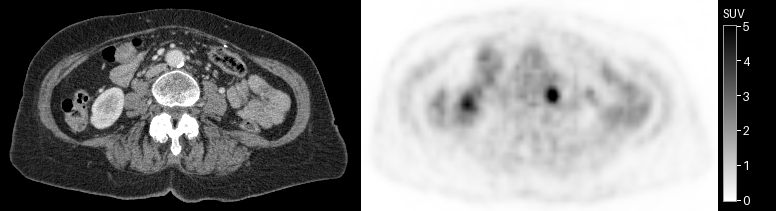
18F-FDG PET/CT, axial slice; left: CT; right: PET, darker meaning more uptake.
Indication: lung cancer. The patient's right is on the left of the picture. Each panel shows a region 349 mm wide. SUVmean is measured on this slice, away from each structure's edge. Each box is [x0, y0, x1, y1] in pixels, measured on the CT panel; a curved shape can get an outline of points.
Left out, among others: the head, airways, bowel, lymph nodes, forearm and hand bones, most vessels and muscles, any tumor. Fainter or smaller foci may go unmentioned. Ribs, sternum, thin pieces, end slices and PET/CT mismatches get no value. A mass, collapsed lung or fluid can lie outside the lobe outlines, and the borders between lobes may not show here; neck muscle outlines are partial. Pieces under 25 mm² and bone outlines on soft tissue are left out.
The slice passes through the abdomen.
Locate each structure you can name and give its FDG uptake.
[{"structure": "right kidney", "location": "[91, 88, 124, 127]", "uptake": "SUVmean 2.9"}, {"structure": "aorta", "location": "[166, 49, 185, 67]", "uptake": "SUVmean 2.0"}, {"structure": "inferior vena cava", "location": "[151, 65, 164, 75]"}, {"structure": "left deep back muscles", "location": "[185, 131, 242, 173]", "uptake": "SUVmean 0.9"}, {"structure": "right deep back muscles", "location": "[108, 129, 167, 172]", "uptake": "SUVmean 0.8"}, {"structure": "left psoas", "location": "[203, 82, 225, 115]", "uptake": "SUVmean 1.3"}, {"structure": "right psoas", "location": "[126, 80, 147, 113]", "uptake": "SUVmean 1.4"}, {"structure": "vertebrae (parts of two levels)", "location": "[171, 71, 185, 78] and [152, 73, 199, 105] and [149, 114, 168, 136] and [183, 114, 197, 135] and [155, 117, 193, 153]", "uptake": "SUVmean 1.8 away from the focus"}]
On PET there is increased uptake at [102, 99, 110, 108], in or next to the right kidney (peak SUV 4.9 in this picture).
There is a focus of increased uptake in the spine (peak above SUV 5, the top of the scale), at [186, 89, 196, 101].